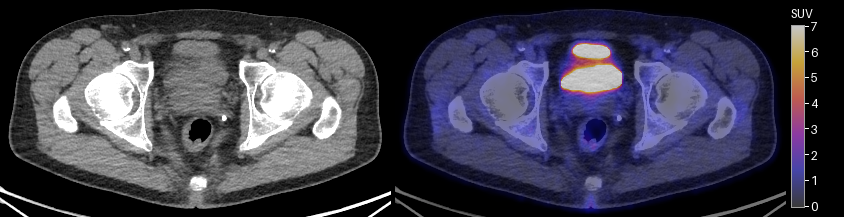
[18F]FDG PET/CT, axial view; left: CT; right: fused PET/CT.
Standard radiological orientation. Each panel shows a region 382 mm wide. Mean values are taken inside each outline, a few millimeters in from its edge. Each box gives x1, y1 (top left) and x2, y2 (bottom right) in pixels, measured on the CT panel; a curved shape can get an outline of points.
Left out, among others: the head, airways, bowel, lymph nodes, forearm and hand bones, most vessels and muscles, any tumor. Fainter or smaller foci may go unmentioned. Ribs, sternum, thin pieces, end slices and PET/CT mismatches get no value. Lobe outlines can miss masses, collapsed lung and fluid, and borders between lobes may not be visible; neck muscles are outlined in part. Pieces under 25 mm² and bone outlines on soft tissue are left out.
The slice passes through the pelvis.
Urinary bladder x1=165 y1=41 x2=227 y2=97: peak above SUV 7, the top of the scale. The left external iliac or femoral artery is at x1=268 y1=43 x2=278 y2=52. Right external iliac or femoral artery: x1=121 y1=42 x2=129 y2=51. Left external iliac or femoral vein: x1=256 y1=48 x2=267 y2=58. The right external iliac or femoral vein is at x1=129 y1=48 x2=140 y2=59. Left gluteus maximus x1=222 y1=130 x2=352 y2=190: SUVmean 0.6. Right gluteus maximus x1=41 y1=126 x2=170 y2=190: SUVmean 0.6. The right gluteus medius is at x1=32 y1=69 x2=57 y2=114, SUVmean 0.9. Left gluteus minimus: x1=323 y1=66 x2=329 y2=77. Left iliopsoas, x1=278 y1=42 x2=307 y2=67, SUVmean 0.7. The right iliopsoas is at x1=88 y1=39 x2=120 y2=63, SUVmean 0.7. The left acetabulum, superior pubic ramus and ischium are at x1=239 y1=62 x2=291 y2=150, SUVmean 1.1. Right hip bone around the acetabulum, x1=101 y1=61 x2=152 y2=150, SUVmean 1.1. Coccyx or lowest sacrum: x1=189 y1=177 x2=206 y2=190. Left femur x1=260 y1=71 x2=312 y2=119 and x1=314 y1=98 x2=340 y2=137: SUVmean 0.5. Right femur, x1=84 y1=71 x2=133 y2=119 and x1=53 y1=97 x2=75 y2=131, SUVmean 0.4.